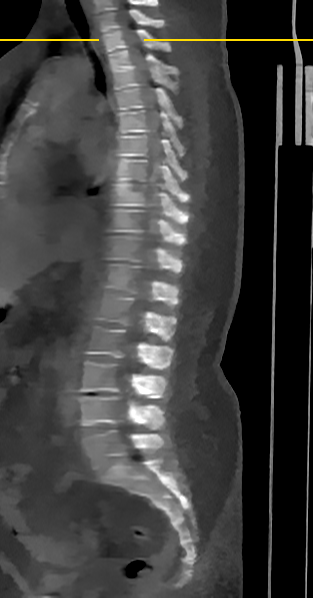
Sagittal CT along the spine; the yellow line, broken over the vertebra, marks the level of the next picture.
The line runs through the body of T2.
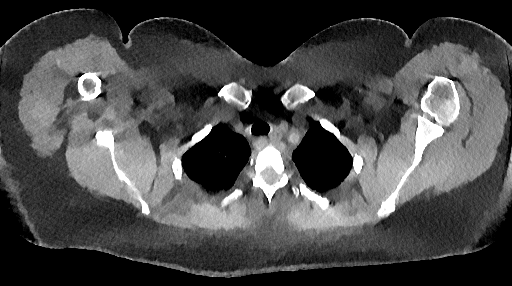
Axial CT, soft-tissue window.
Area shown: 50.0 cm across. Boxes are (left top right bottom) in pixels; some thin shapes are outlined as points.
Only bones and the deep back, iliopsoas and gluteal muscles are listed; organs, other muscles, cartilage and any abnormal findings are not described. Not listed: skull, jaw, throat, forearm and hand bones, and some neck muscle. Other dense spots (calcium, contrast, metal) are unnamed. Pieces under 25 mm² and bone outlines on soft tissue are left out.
The T2 vertebra is at (255 149 284 172) and (253 179 286 205). Part of T3: (290 187 300 198) and (279 176 286 182). The left rib 1 is at (320 119 344 140). The left rib 2 is at (354 156 362 173). The left rib 3 is at (298 184 327 207). Right rib 1: (189 125 211 146). The right rib 2 is at (172 159 180 178). The right rib 3 is at (222 189 240 203). The left clavicle is at (282 84 312 106). Right clavicle at (221 84 251 106). Left humerus: (424 77 460 123). Right humerus: (77 72 99 99). Left scapula at outline 424,115 440,121 443,132 424,149 420,163 398,192 393,211 381,215 382,206 413,165 419,120. Right scapula at outline 104,130 112,133 115,165 132,184 148,211 141,211 135,193 116,175 110,153 96,143 96,135. Left paraspinal muscles at (274 190 303 215). Right paraspinal muscles at (232 190 265 217).